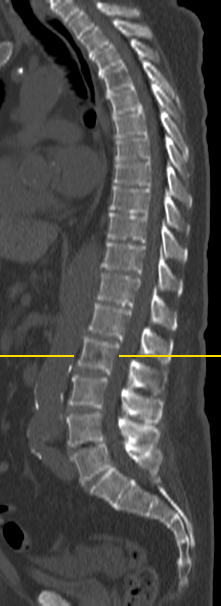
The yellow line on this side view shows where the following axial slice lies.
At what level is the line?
The line crosses the L2 vertebral body.
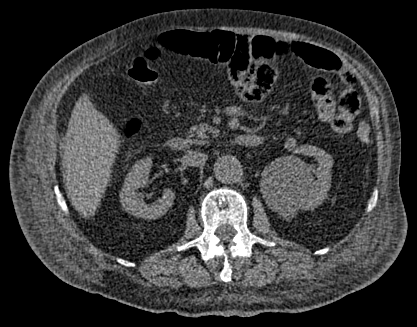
CT, axial slice, soft-tissue window.
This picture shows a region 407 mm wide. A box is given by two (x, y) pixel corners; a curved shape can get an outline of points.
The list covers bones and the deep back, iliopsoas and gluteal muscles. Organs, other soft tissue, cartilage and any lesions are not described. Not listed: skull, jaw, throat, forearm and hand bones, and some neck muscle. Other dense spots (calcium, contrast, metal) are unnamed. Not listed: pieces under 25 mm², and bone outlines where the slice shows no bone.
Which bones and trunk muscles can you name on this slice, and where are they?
Labeled structures:
Part of L1: (221, 260)-(230, 281) and (231, 245)-(243, 255) and (211, 246)-(221, 256)
L2: outline (216, 189) (238, 192) (246, 206) (247, 230) (274, 245) (253, 242) (249, 256) (245, 255) (241, 246) (233, 241) (238, 229) (229, 222) (221, 222) (212, 233) (218, 241) (212, 245) (206, 259) (195, 245) (178, 250) (179, 246) (198, 239) (204, 232) (202, 202) (208, 192)
Left rib 11: (368, 189)-(377, 210)
Left rib 12: (315, 248)-(327, 254)
Right rib 11: (54, 186)-(66, 210)
Right rib 12: (118, 259)-(133, 265)
Left paraspinal muscles: (236, 246)-(306, 288)
Right paraspinal muscles: (145, 254)-(218, 285)
Left psoas muscle: (251, 199)-(269, 230)
Right psoas muscle: (187, 208)-(197, 233)